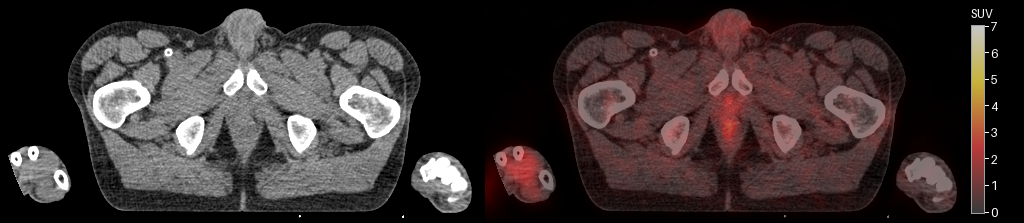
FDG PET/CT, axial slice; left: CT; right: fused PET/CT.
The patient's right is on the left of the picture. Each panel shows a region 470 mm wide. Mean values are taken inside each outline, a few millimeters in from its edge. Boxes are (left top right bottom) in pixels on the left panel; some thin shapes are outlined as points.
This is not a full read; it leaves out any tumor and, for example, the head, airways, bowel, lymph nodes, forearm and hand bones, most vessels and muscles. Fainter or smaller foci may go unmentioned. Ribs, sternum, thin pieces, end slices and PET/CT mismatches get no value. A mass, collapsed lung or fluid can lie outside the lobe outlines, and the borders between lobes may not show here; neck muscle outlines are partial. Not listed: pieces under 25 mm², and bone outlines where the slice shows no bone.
The slice passes through the pelvis.
On this slice:
- Left gluteus maximus: (260 142 390 197); mean SUV 0.5
- Right gluteus maximus: (104 133 228 195); mean SUV 0.6
- Left iliopsoas muscle: (332 65 354 86); mean SUV 0.7
- Right iliopsoas muscle: (135 64 157 83); mean SUV 0.7
- Left ischium: (288 115 316 152); mean SUV 0.9
- Left body of the pubic bone: (248 67 267 97); mean SUV 1.0
- Right ischium: (177 116 204 154); mean SUV 1.0
- Right body of the pubic bone: (223 68 242 95); mean SUV 1.1
- Left femur: (339 86 399 138); mean SUV 0.5
- Right femur: (92 80 150 128); mean SUV 0.5